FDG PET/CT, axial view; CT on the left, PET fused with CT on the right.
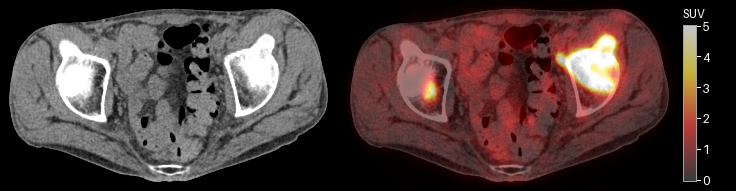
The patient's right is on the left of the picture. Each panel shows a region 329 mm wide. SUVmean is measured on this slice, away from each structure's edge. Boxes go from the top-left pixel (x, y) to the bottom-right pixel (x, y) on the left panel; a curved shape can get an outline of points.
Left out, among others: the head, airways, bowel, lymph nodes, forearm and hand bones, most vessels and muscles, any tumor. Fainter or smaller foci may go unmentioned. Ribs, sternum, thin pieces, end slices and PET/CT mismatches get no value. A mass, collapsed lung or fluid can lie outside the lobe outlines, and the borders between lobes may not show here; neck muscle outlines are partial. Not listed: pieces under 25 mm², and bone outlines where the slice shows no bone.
The slice passes through the pelvis.
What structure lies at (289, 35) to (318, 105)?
Left gluteus medius, SUVmean about 0.7.
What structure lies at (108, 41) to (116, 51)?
Right external iliac or femoral vein.
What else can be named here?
Right gluteus maximus: outline (19, 109) (37, 120) (74, 126) (99, 135) (135, 158) (142, 167) (131, 168) (65, 142) (32, 139) (23, 133) (17, 122); SUVmean about 0.5
Right iliopsoas: (49, 26) to (104, 56); SUVmean about 0.7
Left external iliac artery: (223, 28) to (235, 37)
Right external iliac or femoral artery: (99, 37) to (108, 44)
Left gluteus maximus: outline (314, 100) (312, 116) (301, 124) (263, 140) (222, 165) (206, 162) (212, 152) (268, 118); SUVmean about 0.5
Right ilium and acetabulum: (57, 41) to (110, 121); SUVmean about 0.8 away from the focus
Coccyx or lowest sacrum: (149, 165) to (189, 175)
Right gluteus minimus: (35, 46) to (65, 110); SUVmean about 0.7
Right gluteus medius: (12, 49) to (48, 117); SUVmean about 0.6
Left external iliac or femoral vein: (214, 34) to (225, 48)
Left ilium and acetabulum: (224, 34) to (278, 116); SUVmean about 1.1 outside the focus
Left iliopsoas: (229, 14) to (278, 47); SUVmean about 1.1
Left gluteus minimus: outline (288, 34) (295, 37) (293, 47) (299, 60) (295, 82) (285, 99) (266, 107) (282, 76) (288, 53); SUVmean about 0.9
An area of increased uptake lies in the left hip bone, covering (216, 37) to (273, 90); peak over SUV 5, where the scale ends. Focal uptake in the right hip bone, at (89, 86) to (93, 95): peak over SUV 5, where the scale ends.